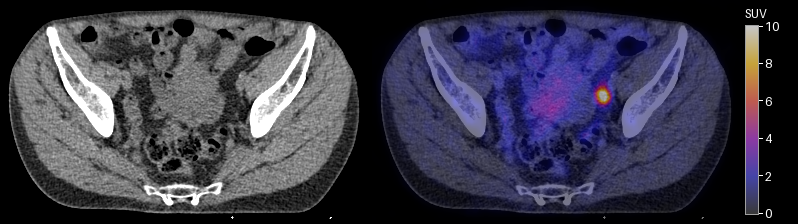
[18F]FDG PET/CT, axial slice; CT on the left, PET fused with CT on the right.
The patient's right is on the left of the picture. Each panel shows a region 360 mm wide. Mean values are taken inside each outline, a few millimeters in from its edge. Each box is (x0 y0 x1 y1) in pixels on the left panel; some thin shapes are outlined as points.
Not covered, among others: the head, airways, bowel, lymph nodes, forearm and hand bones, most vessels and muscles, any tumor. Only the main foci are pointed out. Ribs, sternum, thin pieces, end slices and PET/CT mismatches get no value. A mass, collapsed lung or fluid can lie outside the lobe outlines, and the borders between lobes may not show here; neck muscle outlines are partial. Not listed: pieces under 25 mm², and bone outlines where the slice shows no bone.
Pelvic level.
On this slice:
Left external iliac artery: (239 70 246 77)
Right external iliac artery: (121 70 129 77)
Left external iliac vein: (236 78 243 89)
Right external iliac vein: (122 77 130 89)
Left gluteus maximus: outline 333,121 338,124 334,145 323,162 303,179 247,196 230,197 224,193 228,184 253,170 294,157; SUVmean 0.6
Right gluteus maximus: outline 27,117 81,160 134,181 143,196 91,191 51,171 31,143 25,126; SUVmean 0.6
Left gluteus medius: outline 330,53 340,57 347,75 346,92 337,116 317,136 283,156 270,159 267,147 324,88 325,67; SUVmean 0.7
Right gluteus medius: outline 28,52 33,55 35,79 41,91 57,107 67,125 95,146 97,157 88,156 48,134 25,114 19,97 18,67; SUVmean 0.7
Left gluteus minimus: outline 318,43 329,49 320,86 306,105 279,125 282,110 307,82 313,49; SUVmean 0.8
Right gluteus minimus: outline 41,41 49,50 61,88 80,107 89,128 71,119 45,88 36,54; SUVmean 0.7
Left iliopsoas: (244 33 304 94); SUVmean 0.8
Right iliopsoas: outline 65,35 80,44 94,61 117,70 118,83 114,91 104,91 85,76 62,43; SUVmean 0.9
Left ilium: outline 310,26 315,37 300,89 280,110 269,129 261,136 253,136 250,125 253,103 281,79 304,45; SUVmean 1.1
Right ilium: outline 48,27 57,30 61,46 81,74 109,97 112,103 109,136 94,128 65,88 47,36; SUVmean 1.2
Sacrum: (144 183 221 205); SUVmean 0.7
Further areas of uptake in the abdomen or pelvis: (222 84 239 104); peak above SUV 10, the top of the scale.